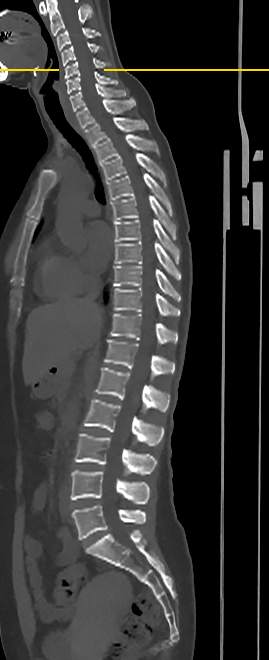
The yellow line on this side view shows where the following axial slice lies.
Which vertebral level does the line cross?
The line runs through the body of C5.
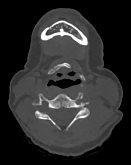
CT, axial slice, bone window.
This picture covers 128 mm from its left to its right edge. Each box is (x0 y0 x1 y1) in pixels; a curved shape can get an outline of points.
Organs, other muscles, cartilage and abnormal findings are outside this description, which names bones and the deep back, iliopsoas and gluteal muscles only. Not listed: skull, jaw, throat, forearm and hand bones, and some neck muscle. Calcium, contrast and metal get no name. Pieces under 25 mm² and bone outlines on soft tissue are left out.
[{"structure": "C5 vertebra", "location": "(33 93 89 108) and (71 108 89 122) and (34 111 53 122)"}]